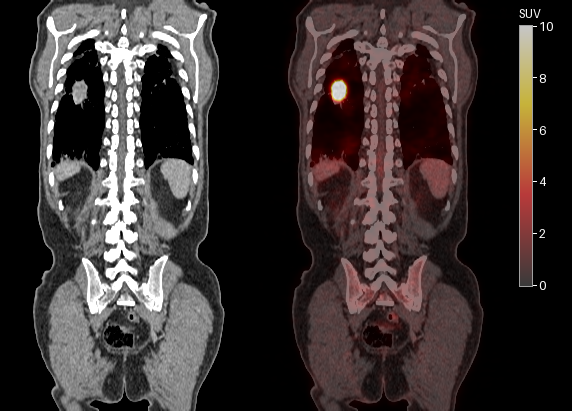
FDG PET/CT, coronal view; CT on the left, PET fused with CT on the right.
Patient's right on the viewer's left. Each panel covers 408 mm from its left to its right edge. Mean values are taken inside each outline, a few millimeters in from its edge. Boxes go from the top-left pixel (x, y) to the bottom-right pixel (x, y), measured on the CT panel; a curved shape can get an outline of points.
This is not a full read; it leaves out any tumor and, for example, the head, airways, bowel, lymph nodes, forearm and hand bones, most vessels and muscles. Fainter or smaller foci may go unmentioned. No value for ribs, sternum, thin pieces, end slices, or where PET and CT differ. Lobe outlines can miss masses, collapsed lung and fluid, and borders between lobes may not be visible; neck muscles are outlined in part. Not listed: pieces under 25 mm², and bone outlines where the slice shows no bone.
The plane lies in the back part of the trunk.
| Structure | Location | Uptake |
|---|---|---|
| liver | (54, 161) to (80, 181) | SUVmean about 1.7 |
| left lower lobe | (139, 54) to (192, 166) | SUVmean about 0.8, below the liver |
| right lower lobe | (61, 54) to (104, 128) and outline (81, 116) (84, 120) (86, 132) (88, 131) (92, 137) (97, 133) (96, 138) (99, 139) (102, 128) (98, 150) (99, 162) (96, 168) (89, 164) (88, 160) (56, 160) (52, 157) (53, 139) (54, 148) (64, 148) (66, 150) (72, 145) (70, 139) (66, 138) (68, 133) (75, 146) (74, 151) (80, 151) (81, 148) (78, 146) (85, 143) (87, 138) (84, 126) (81, 125) and (102, 99) to (104, 125) and (74, 133) to (80, 140) | SUVmean about 1.3, below the liver |
| left upper lobe | (157, 45) to (171, 57) | - |
| right upper lobe | (73, 39) to (95, 57) | - |
| spleen | (160, 158) to (191, 198) | SUVmean about 1.5, similar to the liver |
| left deep back muscles | (126, 9) to (146, 44) and (133, 223) to (157, 252) and (141, 212) to (145, 217) | SUVmean about 0.5 |
| right deep back muscles | (102, 9) to (121, 42) and (87, 244) to (102, 254) | SUVmean about 0.5 |
| left gluteus maximus | (148, 283) to (210, 408) | SUVmean about 0.5 |
| right gluteus maximus | (50, 282) to (105, 397) | SUVmean about 0.6 |
| left gluteus medius | (164, 261) to (182, 294) | SUVmean about 0.5 |
| right gluteus medius | (75, 263) to (86, 290) | SUVmean about 0.5 |
| left ilium | (146, 255) to (167, 311) | SUVmean about 1.3 |
| right ilium | (82, 257) to (102, 312) | SUVmean about 1.3 |
| sacrum | outline (122, 274) (130, 276) (138, 287) (145, 283) (146, 296) (152, 300) (151, 309) (136, 296) (128, 283) (122, 279) (114, 296) (99, 311) (97, 300) (100, 300) (105, 294) (103, 285) (105, 283) (108, 287) (111, 287) (112, 283) (116, 282) (117, 278) and (117, 295) to (134, 305) | SUVmean about 1.3 |
| left scapula | outline (201, 15) (205, 15) (205, 18) (192, 41) (192, 50) (197, 58) (197, 97) (195, 102) (193, 96) (196, 85) (196, 64) (190, 50) (190, 39) (174, 33) (168, 28) (170, 26) (179, 34) (190, 34) (196, 29) | - |
| right scapula | outline (48, 17) (51, 17) (53, 25) (58, 32) (69, 30) (74, 24) (73, 29) (69, 33) (61, 33) (56, 39) (57, 50) (52, 62) (52, 83) (50, 85) (50, 68) (56, 50) (56, 41) (46, 23) | SUVmean about 0.7 |
| vertebrae (parts of 16 levels) | (122, 9) to (124, 18) and (122, 26) to (125, 35) and (105, 32) to (107, 35) and (139, 32) to (142, 37) and (117, 38) to (128, 48) and (103, 43) to (140, 61) and (108, 60) to (119, 68) and (124, 60) to (135, 72) and (125, 71) to (131, 83) and (111, 73) to (115, 83) and (126, 90) to (130, 100) and (112, 92) to (116, 100) and (127, 105) to (131, 115) and (112, 107) to (116, 117) and (112, 120) to (116, 132) and (127, 120) to (132, 132) and (111, 135) to (116, 149) and (127, 137) to (133, 151) and (109, 150) to (115, 170) and (125, 152) to (134, 170) and (103, 171) to (116, 192) and (124, 171) to (142, 198) and outline (109, 190) (112, 191) (119, 206) (115, 212) (114, 220) (109, 204) (98, 204) (97, 202) (95, 204) (95, 199) (97, 197) (105, 199) (108, 196) and (122, 191) to (138, 222) and (103, 212) to (132, 243) and (131, 212) to (135, 220) and (91, 220) to (96, 222) and (105, 231) to (109, 241) and (134, 233) to (137, 239) and (108, 240) to (135, 262) and (103, 251) to (107, 260) and (106, 259) to (137, 279) | SUVmean about 0.9 |
| right ribs | outline (91, 30) (97, 30) (97, 35) (94, 37) (81, 38) (72, 46) (67, 48) (68, 43) (73, 38) (80, 38) (81, 36) (85, 36) and (95, 41) to (102, 52) and (61, 54) to (69, 63) and (101, 56) to (106, 65) and (56, 69) to (64, 80) and (103, 71) to (108, 80) and (54, 84) to (61, 95) and (106, 88) to (110, 97) and (51, 101) to (56, 113) and (105, 103) to (110, 112) and (106, 118) to (110, 127) and (47, 122) to (52, 134) and (104, 139) to (109, 144) and (46, 145) to (51, 159) and (100, 160) to (106, 166) and (49, 173) to (52, 185) and (58, 201) to (61, 209) | - |
| left ribs | outline (153, 32) (165, 34) (169, 38) (174, 39) (179, 48) (174, 46) (168, 40) (152, 37) and (142, 45) to (151, 53) and (172, 53) to (182, 61) and (137, 60) to (143, 67) and (180, 69) to (186, 80) and (133, 73) to (139, 80) and (133, 86) to (137, 97) and (183, 88) to (189, 98) and (133, 103) to (138, 110) and (187, 105) to (192, 117) and (133, 118) to (138, 127) and (189, 124) to (195, 136) and (135, 139) to (140, 145) and (193, 146) to (198, 159) and (136, 160) to (142, 166) and (193, 171) to (197, 183) and (187, 203) to (189, 209) | - |
Focal uptake in the right lung field, in or next to the right lower lobe, at (70, 79) to (88, 102): peak over SUV 10, where the scale ends.